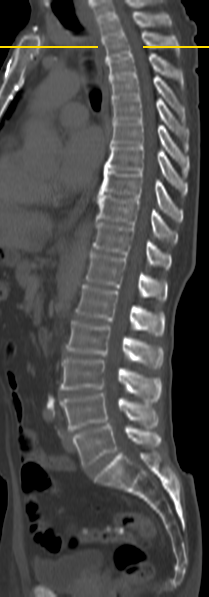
The yellow line on this side view shows where the following axial slice lies.
Level: T3.
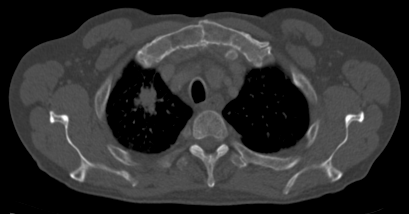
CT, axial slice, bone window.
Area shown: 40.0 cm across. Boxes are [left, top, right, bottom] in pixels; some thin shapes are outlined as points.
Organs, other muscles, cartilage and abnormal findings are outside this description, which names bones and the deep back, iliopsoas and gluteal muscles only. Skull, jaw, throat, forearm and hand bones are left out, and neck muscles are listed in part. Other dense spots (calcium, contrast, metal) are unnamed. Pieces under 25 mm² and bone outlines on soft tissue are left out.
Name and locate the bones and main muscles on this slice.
| Structure | Location |
|---|---|
| T3 vertebra | [193, 110, 227, 139] and outline 190,148 197,151 201,149 207,156 227,149 226,153 213,165 212,187 207,184 208,174 204,162 193,155 |
| part of T4 | [231, 154, 246, 167] and [217, 145, 227, 150] and [179, 157, 186, 164] and [191, 145, 199, 150] |
| left 1st rib | [244, 34, 272, 67] |
| left 2nd rib | [292, 69, 315, 100] |
| left 3rd rib | [307, 121, 317, 147] |
| left 4th rib | outline 231,142 257,154 278,158 299,157 299,160 291,167 276,170 248,161 |
| right 1st rib | [136, 38, 162, 67] |
| right 2nd rib | [95, 78, 109, 117] |
| right 3rd rib | [107, 145, 137, 165] and [184, 129, 188, 137] |
| sternum | [168, 20, 235, 50] |
| left clavicle | [225, 48, 238, 58] |
| left scapula | outline 360,111 363,120 349,125 346,141 332,158 332,164 341,172 340,177 331,180 323,170 310,168 302,172 285,192 287,182 309,160 309,165 320,163 331,154 345,136 345,116 and [290, 158, 301, 167] |
| right scapula | outline 50,111 67,115 68,136 90,162 100,161 113,170 125,170 136,180 134,184 114,172 95,167 87,171 82,181 71,177 70,173 79,165 80,159 67,141 63,125 50,122 |
| left deep back muscles | [216, 160, 245, 182] |
| right deep back muscles | [170, 160, 203, 184] |